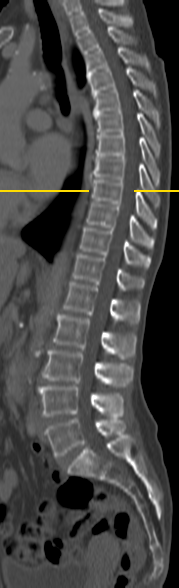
Sagittal CT along the spine; the yellow line, broken over the vertebra, marks the level of the next picture.
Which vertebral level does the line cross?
The line crosses the T9 vertebral body.
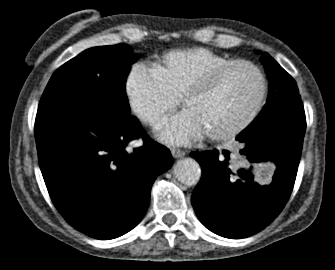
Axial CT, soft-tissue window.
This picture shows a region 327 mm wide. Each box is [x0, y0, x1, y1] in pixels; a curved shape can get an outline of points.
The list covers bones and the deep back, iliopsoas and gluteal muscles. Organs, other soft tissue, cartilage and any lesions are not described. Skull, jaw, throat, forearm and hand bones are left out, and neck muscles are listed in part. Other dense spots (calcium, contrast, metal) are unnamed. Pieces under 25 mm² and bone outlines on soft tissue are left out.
[{"structure": "part of T8", "location": "[165, 233, 175, 245]"}, {"structure": "T9", "location": "[141, 181, 198, 238]"}, {"structure": "left rib 6", "location": "[278, 56, 297, 77]"}, {"structure": "left rib 7", "location": "[304, 104, 311, 127]"}, {"structure": "left rib 8", "location": "[292, 162, 303, 198]"}, {"structure": "left rib 9", "location": "outline 189,210 194,218 213,234 235,241 251,240 237,246 207,240 189,221"}, {"structure": "right rib 6", "location": "[55, 47, 71, 66]"}, {"structure": "right rib 7", "location": "[29, 104, 37, 130]"}, {"structure": "right rib 8", "location": "[35, 168, 52, 207]"}, {"structure": "right rib 9", "location": "outline 142,223 144,226 139,235 125,243 103,247 96,246 89,241 111,241 125,235"}, {"structure": "left paraspinal muscles", "location": "[175, 235, 209, 252]"}, {"structure": "right paraspinal muscles", "location": "[133, 235, 166, 252]"}]